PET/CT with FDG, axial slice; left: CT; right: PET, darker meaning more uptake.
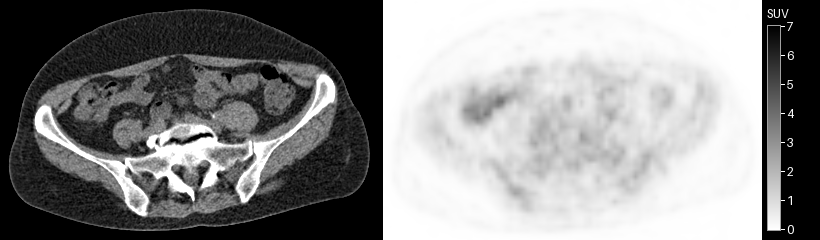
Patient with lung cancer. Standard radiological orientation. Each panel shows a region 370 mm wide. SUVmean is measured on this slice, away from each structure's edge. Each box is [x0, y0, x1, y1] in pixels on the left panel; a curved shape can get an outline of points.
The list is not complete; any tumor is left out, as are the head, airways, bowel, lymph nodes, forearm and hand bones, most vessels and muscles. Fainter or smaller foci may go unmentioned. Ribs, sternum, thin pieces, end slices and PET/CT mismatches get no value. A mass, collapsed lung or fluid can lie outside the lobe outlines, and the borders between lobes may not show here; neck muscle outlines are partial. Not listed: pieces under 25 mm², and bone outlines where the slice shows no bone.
Pelvic level.
Left iliac artery: [212, 110, 222, 121]. Right iliac artery: [150, 110, 162, 124]. Left iliac vein: [187, 116, 222, 132]. The right iliac vein is at [143, 122, 163, 137]. The left deep back muscles are at [200, 187, 232, 210], SUVmean about 0.6. The right deep back muscles are at [152, 191, 188, 217], SUVmean about 0.7. Left gluteus maximus: [270, 182, 280, 187]. Left gluteus medius, outline 327,105 333,107 334,113 325,137 300,160 279,174 266,177 264,170 275,151, SUVmean about 0.9. Right gluteus medius, outline 38,138 48,139 108,171 122,192 115,194 99,181 87,180 56,166 41,152 36,141, SUVmean about 0.7. The left psoas is at [221, 102, 256, 132], SUVmean about 1.3. Left iliacus at outline 312,93 311,103 293,126 274,137 265,140 257,138 257,134 291,118. Right psoas, [113, 119, 142, 144], SUVmean about 0.9. Right iliacus at [84, 147, 119, 158]. Left ilium, outline 320,73 333,81 333,101 269,153 260,170 256,189 245,203 241,203 237,185 244,171 257,160 254,142 273,141 303,118 314,101 317,74, SUVmean about 1.3. The right ilium is at outline 44,104 51,108 55,126 72,144 97,158 123,164 123,174 148,198 145,215 137,214 127,206 123,188 108,169 38,132 35,114, SUVmean about 1.4. Sacrum [126, 138, 251, 200]: SUVmean about 1.6. Vertebra at [160, 124, 209, 141].